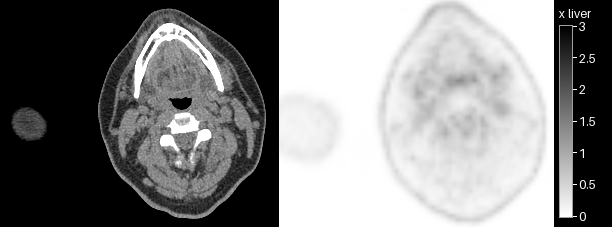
FDG PET/CT, axial view; CT on the left, PET in inverted gray scale on the right.
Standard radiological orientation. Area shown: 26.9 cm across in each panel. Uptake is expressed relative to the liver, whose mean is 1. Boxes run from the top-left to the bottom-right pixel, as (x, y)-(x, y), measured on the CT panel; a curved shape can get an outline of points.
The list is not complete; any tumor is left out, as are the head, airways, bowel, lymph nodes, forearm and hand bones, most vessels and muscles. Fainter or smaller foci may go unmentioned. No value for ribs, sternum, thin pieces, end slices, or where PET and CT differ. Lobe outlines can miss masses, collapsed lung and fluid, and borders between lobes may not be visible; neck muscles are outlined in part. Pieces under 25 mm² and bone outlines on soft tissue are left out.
Level of the upper cervical spine.
| Structure | Location |
|---|---|
| cervical vertebrae (parts of two levels) | (176, 113)-(187, 117) and (168, 116)-(198, 134) and (199, 128)-(210, 138) and (160, 135)-(173, 146) and (197, 136)-(205, 141) |